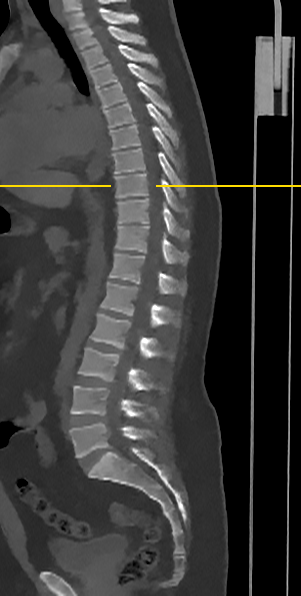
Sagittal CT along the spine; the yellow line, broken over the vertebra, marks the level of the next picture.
The line runs through the body of T9.
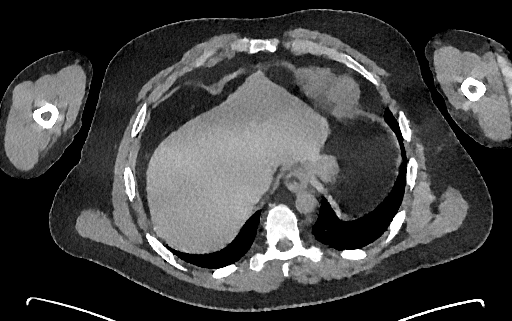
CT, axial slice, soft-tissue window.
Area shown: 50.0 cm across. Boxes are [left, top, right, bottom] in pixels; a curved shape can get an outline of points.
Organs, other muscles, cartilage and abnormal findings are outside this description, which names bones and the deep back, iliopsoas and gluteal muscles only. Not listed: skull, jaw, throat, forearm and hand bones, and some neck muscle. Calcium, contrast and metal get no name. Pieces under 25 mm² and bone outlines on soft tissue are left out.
| Structure | Location |
|---|---|
| part of T8 | [282, 265, 287, 275] |
| T9 vertebra | [265, 207, 298, 243] and outline 296,247 307,250 309,254 296,255 289,260 269,258 261,262 258,271 253,271 250,266 260,261 270,250 287,253 |
| left 5th rib | [346, 56, 377, 84] |
| left 6th rib | [398, 113, 410, 141] |
| left 7th rib | [406, 159, 416, 189] |
| left 8th rib | [386, 211, 404, 241] |
| left 9th rib | [340, 250, 365, 258] |
| right 6th rib | [132, 104, 145, 136] |
| right 7th rib | [124, 168, 134, 201] |
| right 8th rib | outline 147,234 170,251 173,260 185,270 161,257 147,240 |
| right 9th rib | [214, 265, 236, 277] |
| sternum | [249, 40, 275, 52] |
| left humerus | [462, 77, 486, 100] |
| right humerus | [32, 103, 57, 126] |
| left deep back muscles | [291, 258, 344, 278] |
| right deep back muscles | [232, 261, 280, 287] |